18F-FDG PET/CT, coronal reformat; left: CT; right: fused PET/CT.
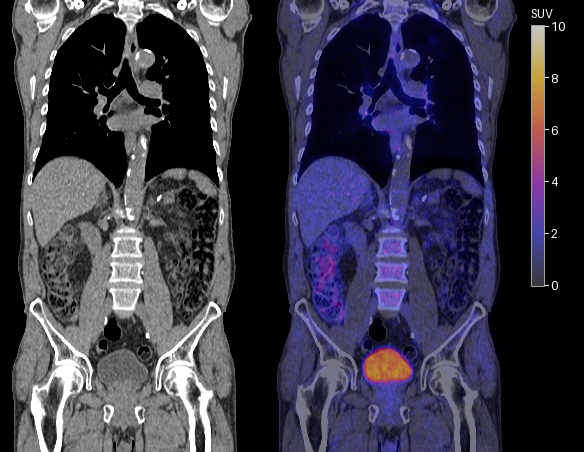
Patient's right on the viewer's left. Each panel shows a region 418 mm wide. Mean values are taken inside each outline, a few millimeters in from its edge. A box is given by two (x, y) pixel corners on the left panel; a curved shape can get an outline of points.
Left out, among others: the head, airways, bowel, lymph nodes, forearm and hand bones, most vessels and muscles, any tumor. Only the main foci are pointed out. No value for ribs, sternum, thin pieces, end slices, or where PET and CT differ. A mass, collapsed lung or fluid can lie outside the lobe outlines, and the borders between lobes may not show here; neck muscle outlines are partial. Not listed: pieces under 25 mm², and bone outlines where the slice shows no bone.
The plane lies in the middle of the trunk.
Outlined structures:
- Left adrenal gland: (147, 197)-(155, 203)
- Right adrenal gland: (96, 188)-(106, 207)
- Urinary bladder: (98, 354)-(147, 385); peak SUV 7.8 in this picture
- Liver: (31, 158)-(106, 245); SUVmean 1.8
- Left lower lobe: (145, 114)-(217, 185) and (146, 111)-(160, 115); SUVmean 0.4, well below the liver
- Right lower lobe: (32, 113)-(125, 185); SUVmean 0.4, well below the liver
- Right middle lobe: (48, 105)-(94, 117)
- Left upper lobe: (137, 15)-(209, 119); SUVmean 0.5, well below the liver
- Right upper lobe: (48, 15)-(124, 112); SUVmean 0.4, well below the liver
- Pancreas: (163, 195)-(174, 203); SUVmean 1.4, below the liver
- Spleen: outline (170, 169) (184, 169) (187, 173) (188, 171) (197, 171) (207, 178) (215, 189) (214, 194) (206, 194) (200, 190) (195, 180) (189, 177) (186, 172) (181, 179) (170, 175) (163, 177) (162, 174); SUVmean 1.1, below the liver
- Left atrium: (111, 114)-(138, 128); SUVmean 1.7, similar to the liver
- Aorta: (124, 137)-(147, 211) and (137, 53)-(155, 65); SUVmean 1.2, below the liver
- Left iliac vein: outline (137, 302) (145, 309) (148, 325) (150, 326) (155, 342) (151, 342) (145, 324) (135, 312) (135, 304); SUVmean 1.4, below the liver
- Right iliac vein: outline (107, 296) (111, 300) (108, 314) (103, 317) (100, 331) (94, 342) (92, 342) (93, 328) (98, 322) (102, 304); SUVmean 1.3, below the liver
- Pulmonary artery: (141, 83)-(160, 97) and (100, 101)-(106, 106); SUVmean 1.7, similar to the liver
- Left gluteus medius: (210, 326)-(226, 378); SUVmean 1.3
- Right gluteus medius: (15, 326)-(35, 389); SUVmean 0.8
- Left gluteus minimus: (196, 326)-(211, 380); SUVmean 0.8
- Right gluteus minimus: (34, 319)-(50, 378); SUVmean 0.8
- Left iliopsoas: outline (146, 240) (150, 240) (152, 247) (155, 249) (156, 262) (165, 290) (169, 296) (170, 325) (189, 323) (202, 308) (205, 308) (200, 322) (174, 342) (169, 350) (165, 352) (158, 352) (156, 348) (156, 341) (149, 325) (145, 305) (143, 266) (146, 260); SUVmean 0.7
- Right iliopsoas: outline (102, 248) (106, 248) (106, 260) (108, 261) (106, 292) (101, 302) (97, 322) (89, 334) (86, 350) (79, 352) (49, 322) (45, 311) (48, 311) (54, 320) (63, 326) (78, 322) (81, 294) (90, 275) (93, 259); SUVmean 0.8
- Left ilium and acetabulum: outline (209, 302) (216, 304) (219, 314) (210, 320) (199, 334) (191, 353) (192, 365) (189, 368) (176, 367) (169, 372) (165, 372) (160, 377) (159, 389) (156, 389) (156, 366) (160, 356) (172, 349) (201, 322); SUVmean 0.7
- Left inferior pubic (ischiopubic) ramus: (135, 405)-(143, 423); SUVmean 0.8
- Right ilium and acetabulum: outline (35, 298) (40, 298) (44, 316) (54, 329) (76, 351) (86, 356) (91, 369) (89, 389) (86, 387) (85, 377) (83, 376) (82, 378) (73, 368) (59, 368) (55, 365) (55, 351) (48, 334) (43, 324) (29, 310) (29, 306); SUVmean 0.7
- Right inferior pubic (ischiopubic) ramus: (104, 405)-(112, 423); SUVmean 0.9
- Left clavicle: (177, 0)-(185, 10)
- Right clavicle: (74, 0)-(83, 8)
- Left femur: (164, 366)-(211, 451); SUVmean 0.4
- Right femur: (30, 366)-(82, 451); SUVmean 0.4
- Left humerus: (199, 0)-(232, 22); SUVmean 0.3
- Right humerus: (25, 0)-(58, 20); SUVmean 0.4
- Left scapula: (223, 77)-(226, 97) and (188, 0)-(195, 7) and (209, 21)-(218, 25)
- Right scapula: (37, 17)-(54, 33) and (30, 75)-(34, 97) and (65, 0)-(73, 8); SUVmean 0.7
- Vertebrae (parts of 7 levels): (125, 0)-(136, 1) and (118, 0)-(142, 18) and (123, 19)-(136, 29) and (119, 227)-(134, 232) and (111, 236)-(141, 256) and (109, 263)-(141, 282) and (110, 289)-(139, 308); SUVmean 2.5
- Right ribs: (91, 0)-(111, 14) and (62, 28)-(73, 40) and (50, 51)-(56, 59) and (45, 68)-(50, 78) and (43, 84)-(47, 95) and (41, 105)-(47, 113) and (40, 124)-(45, 134) and (32, 148)-(39, 160) and (27, 173)-(31, 183) and (27, 212)-(31, 224)
- Left ribs: outline (147, 4) (155, 4) (160, 8) (167, 9) (172, 15) (171, 18) (169, 16) (165, 16) (158, 10) (146, 7) and (186, 30)-(197, 40) and (200, 47)-(206, 57) and (206, 64)-(211, 74) and (209, 81)-(214, 91) and (209, 98)-(215, 110) and (210, 118)-(215, 130) and (212, 141)-(218, 155) and (217, 169)-(221, 179) and (219, 208)-(223, 222)
There is a focus of increased uptake in the chest, near the midline (peak SUV 2.7 in this picture), at (126, 51)-(129, 57).